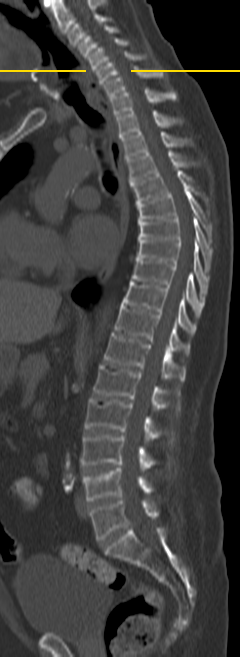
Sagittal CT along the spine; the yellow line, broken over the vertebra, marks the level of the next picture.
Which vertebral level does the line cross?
The line runs through the body of C6.
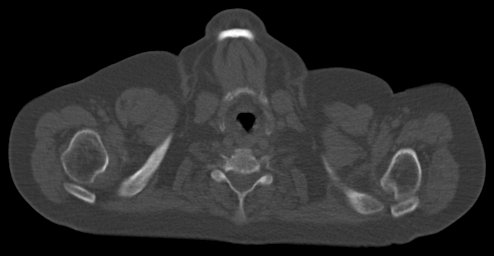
Axial CT, bone window.
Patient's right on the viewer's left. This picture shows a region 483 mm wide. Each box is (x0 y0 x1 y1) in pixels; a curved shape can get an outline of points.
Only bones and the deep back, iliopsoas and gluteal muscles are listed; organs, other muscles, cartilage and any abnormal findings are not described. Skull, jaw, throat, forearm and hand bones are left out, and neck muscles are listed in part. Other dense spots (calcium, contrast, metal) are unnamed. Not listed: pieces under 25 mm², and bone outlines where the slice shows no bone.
C6 at (210 151 273 173). The part of C7 is at (230 174 272 212) and (212 169 228 183). The left clavicle is at outline 323,157 334,171 338,183 357,193 376,197 382,207 363,213 350,206 342,189 330,177. Right clavicle at outline 170,134 168,147 144,186 128,196 118,194 121,182 138,171. Left humerus: (381 148 421 202). The right humerus is at (62 128 109 185). Left scapula: (391 198 418 217). The right scapula is at (65 182 94 203). Left paraspinal muscles (part): (249 188 280 216). The right paraspinal muscles (part) are at (193 183 229 210).